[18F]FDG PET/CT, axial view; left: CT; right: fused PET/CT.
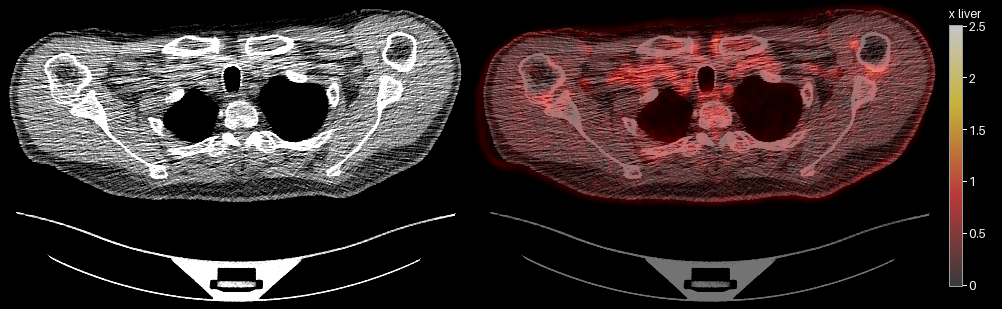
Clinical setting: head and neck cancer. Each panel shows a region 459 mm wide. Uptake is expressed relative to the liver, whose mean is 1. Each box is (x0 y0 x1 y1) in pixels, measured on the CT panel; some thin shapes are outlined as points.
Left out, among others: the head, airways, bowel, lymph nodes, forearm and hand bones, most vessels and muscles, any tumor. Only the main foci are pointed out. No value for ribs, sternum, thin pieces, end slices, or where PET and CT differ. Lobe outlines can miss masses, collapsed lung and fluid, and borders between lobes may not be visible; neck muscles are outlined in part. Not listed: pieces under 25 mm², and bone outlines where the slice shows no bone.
Level of the thoracic inlet.
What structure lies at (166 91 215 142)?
Right upper lobe, mean uptake 0.2 times the liver's.
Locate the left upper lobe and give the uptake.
At (259 79 324 139); mean uptake 0.2 times the liver's.
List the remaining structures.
Left deep back muscles: (248 149 281 172); mean uptake 0.3 times the liver's
Right ribs: (166 90 182 102) and (150 118 162 132) and outline 215,136 206,151 184,156 172,152 175,148 193,146
Right deep back muscles: (208 149 238 176); mean uptake 0.3 times the liver's
Right thyroid lobe: (215 56 228 66)
Left scapula: outline 382,75 391,76 401,83 399,98 382,110 376,128 344,161 339,173 330,175 330,167 351,152 373,127; mean uptake 0.4 times the liver's
Right scapula: outline 88,90 95,92 104,109 110,133 139,158 163,165 163,177 150,175 140,161 91,119 71,113 71,106; mean uptake 0.4 times the liver's
Vertebrae (parts of two levels): (225 101 258 128) and (247 132 272 152) and (223 133 234 142) and (209 141 225 155); mean uptake 0.7 times the liver's
Left clavicle: (245 35 294 57); mean uptake 0.6 times the liver's
Right clavicle: (162 36 218 56); mean uptake 0.5 times the liver's
Left ribs: (287 71 306 82) and (327 84 338 106) and outline 329,130 330,133 320,144 305,149 276,147 262,132 267,131 285,142 297,143 315,138
Right humerus: (44 53 91 105); mean uptake 0.3 times the liver's
Left thyroid lobe: (229 57 249 68)
Left humerus: (382 32 416 73); mean uptake 0.2 times the liver's